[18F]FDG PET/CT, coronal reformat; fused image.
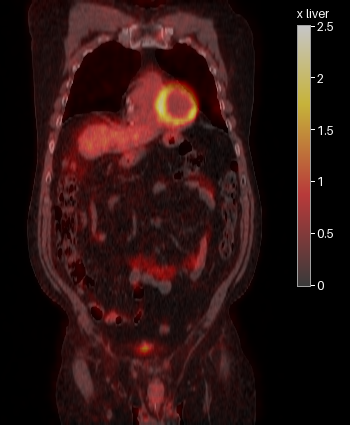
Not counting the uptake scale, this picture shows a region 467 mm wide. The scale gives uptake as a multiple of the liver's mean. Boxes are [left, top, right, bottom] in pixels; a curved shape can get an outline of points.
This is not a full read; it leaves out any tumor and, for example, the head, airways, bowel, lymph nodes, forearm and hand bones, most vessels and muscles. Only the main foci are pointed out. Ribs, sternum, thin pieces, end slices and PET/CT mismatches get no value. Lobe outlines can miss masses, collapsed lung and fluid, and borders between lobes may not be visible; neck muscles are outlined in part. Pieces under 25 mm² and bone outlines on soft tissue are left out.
The plane lies in the front part of the trunk.
[{"structure": "liver", "location": "[79, 125, 160, 158]", "uptake": "here 0.9 times the whole liver's mean"}, {"structure": "right middle lobe", "location": "[64, 78, 126, 118]", "uptake": "mean uptake 0.2 times the liver's"}, {"structure": "left upper lobe", "location": "outline 179,44 185,44 188,50 194,50 198,56 202,56 204,59 206,68 212,75 213,83 216,87 216,102 219,103 220,115 227,130 224,130 223,127 218,127 217,124 213,124 206,112 198,105 195,94 192,93 189,86 181,83 179,78 167,71 166,68 161,68 157,58 157,50 173,50", "uptake": "mean uptake 0.2 times the liver's"}, {"structure": "right upper lobe", "location": "[75, 44, 140, 83]", "uptake": "mean uptake 0.2 times the liver's"}, {"structure": "stomach", "location": "[120, 147, 145, 168] and [162, 131, 183, 149]", "uptake": "mean uptake 0.6 times the liver's"}, {"structure": "myocardium", "location": "[157, 91, 197, 127]", "uptake": "mean uptake 1.6 times the liver's"}, {"structure": "left ventricle", "location": "[165, 94, 191, 124]", "uptake": "mean uptake 0.8 times the liver's"}, {"structure": "right ventricle", "location": "[127, 75, 167, 127]", "uptake": "mean uptake 0.7 times the liver's"}, {"structure": "sternum", "location": "[127, 25, 166, 49]"}, {"structure": "right ribs", "location": "[99, 37, 102, 43] and [83, 50, 89, 55] and [73, 66, 78, 71] and [67, 81, 71, 86] and [62, 97, 66, 105] and [56, 116, 60, 124] and [50, 141, 53, 152] and [46, 172, 50, 183]"}, {"structure": "left ribs", "location": "[185, 37, 189, 43] and [199, 50, 204, 55] and [210, 69, 215, 74] and [216, 84, 220, 90] and [220, 100, 224, 108] and [226, 122, 230, 130] and [235, 144, 239, 155]"}]